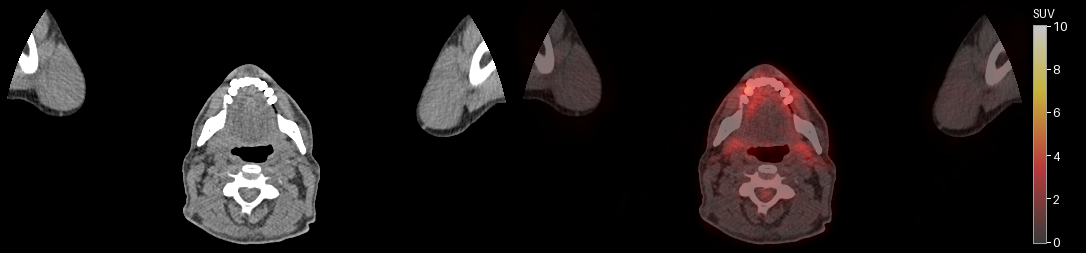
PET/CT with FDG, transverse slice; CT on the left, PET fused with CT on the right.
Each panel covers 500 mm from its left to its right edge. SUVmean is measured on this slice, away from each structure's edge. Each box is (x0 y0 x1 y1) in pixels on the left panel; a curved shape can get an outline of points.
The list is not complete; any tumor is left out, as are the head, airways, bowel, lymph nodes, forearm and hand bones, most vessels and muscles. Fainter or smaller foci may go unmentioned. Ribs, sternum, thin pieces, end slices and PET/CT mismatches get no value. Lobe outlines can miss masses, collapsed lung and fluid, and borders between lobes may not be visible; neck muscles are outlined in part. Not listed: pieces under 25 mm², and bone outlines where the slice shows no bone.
Level of the upper cervical spine.
[{"structure": "left humerus", "location": "(469 43 494 85)", "uptake": "SUVmean about 0.5"}, {"structure": "right humerus", "location": "(19 38 37 73)", "uptake": "SUVmean about 0.5"}, {"structure": "cervical vertebrae (parts of two levels)", "location": "(243 165 259 172) and (223 173 277 213)"}]
Increased uptake at the level of the upper neck, over 4 cm in front of the spine, near the midline covers (223 76 282 114) (peak SUV 4.5 in this picture). There is a focus of increased uptake at the level of the upper neck, left of the midline, in front of the spine (peak SUV 3.8 in this picture), at (279 143 294 159). A focus of increased uptake lies at the level of the upper neck, right of the midline, in front of the spine, at (214 140 226 149); peak SUV 3.2 in this picture. A focus of increased uptake lies at the level of the upper neck, over 4 cm in front of the spine, near the midline, at (255 93 262 97); peak SUV 2.6 in this picture.